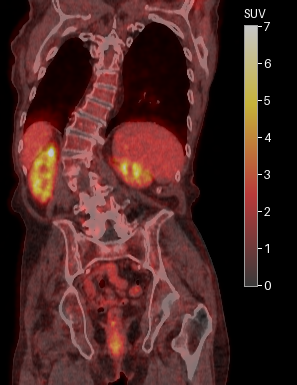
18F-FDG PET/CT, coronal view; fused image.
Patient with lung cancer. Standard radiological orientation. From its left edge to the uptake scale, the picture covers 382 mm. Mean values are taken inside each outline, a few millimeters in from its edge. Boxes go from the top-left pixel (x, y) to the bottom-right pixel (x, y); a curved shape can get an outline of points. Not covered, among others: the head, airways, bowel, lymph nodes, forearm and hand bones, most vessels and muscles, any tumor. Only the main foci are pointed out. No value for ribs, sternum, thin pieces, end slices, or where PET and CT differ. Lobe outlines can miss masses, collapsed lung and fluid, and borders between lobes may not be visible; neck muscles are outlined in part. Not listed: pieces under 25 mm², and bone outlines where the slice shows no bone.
The plane lies in the back part of the trunk.
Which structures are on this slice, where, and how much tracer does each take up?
Outlined structures:
Left kidney: (116, 165) to (151, 189); SUVmean 3.7
Right kidney: (28, 149) to (55, 203); SUVmean 4.4
Liver: (22, 121) to (52, 166); SUVmean 2.5
Left lower lobe: (106, 35) to (188, 152); SUVmean 0.6
Right lower lobe: (24, 40) to (90, 133); SUVmean 0.5
Left upper lobe: (140, 23) to (185, 68); SUVmean 0.4
Right upper lobe: (69, 39) to (80, 46)
Spleen: (112, 123) to (182, 182); SUVmean 2.2
Left deep back muscles: (117, 12) to (133, 36); SUVmean 1.1
Right deep back muscles: (92, 14) to (111, 36); SUVmean 1.0
Right gluteus maximus: (25, 267) to (40, 317); SUVmean 0.8
Left gluteus medius: (162, 220) to (210, 300); SUVmean 0.8
Right gluteus medius: (40, 227) to (61, 289); SUVmean 0.8
Left gluteus minimus: outline (166, 264) (170, 265) (177, 279) (187, 290) (190, 300) (184, 300) (182, 295) (178, 293) (166, 270); SUVmean 0.8
Left psoas: outline (99, 160) (104, 163) (111, 175) (115, 178) (116, 182) (112, 182) (111, 179) (102, 170) (98, 162)
Right psoas: (54, 163) to (69, 206); SUVmean 0.9
Left ilium, acetabulum and ischium: (142, 209) to (177, 352); SUVmean 1.1
Right ilium, acetabulum and ischium: outline (54, 220) (67, 220) (71, 223) (76, 234) (76, 257) (81, 271) (74, 276) (71, 286) (74, 288) (80, 302) (85, 322) (85, 335) (93, 350) (93, 354) (88, 359) (84, 358) (73, 344) (70, 329) (59, 314) (59, 302) (68, 285) (65, 279) (66, 250) (64, 236) (61, 230) (53, 224); SUVmean 1.1
Sacrum: (77, 229) to (146, 271); SUVmean 1.3
Left femur: (172, 304) to (210, 380) and (168, 302) to (175, 310); SUVmean 0.6
Left scapula: outline (185, 0) (193, 0) (192, 4) (187, 12) (187, 22) (190, 28) (190, 32) (192, 33) (193, 38) (195, 39) (199, 35) (201, 37) (203, 45) (206, 49) (206, 57) (205, 58) (206, 71) (200, 66) (193, 40) (191, 38) (191, 33) (189, 31) (189, 26) (185, 19) (181, 15) (178, 15) (177, 13) (167, 13) (166, 11) (163, 11) (176, 11) (177, 9) (181, 8) and (146, 7) to (161, 10); SUVmean 1.1
Right scapula: outline (53, 0) (56, 0) (60, 10) (67, 16) (89, 17) (86, 20) (83, 20) (79, 17) (65, 18) (60, 27) (55, 32) (53, 32) (49, 38) (45, 40) (39, 53) (39, 66) (36, 71) (34, 71) (34, 63) (40, 47) (51, 30) (59, 22) (59, 16) (53, 6)
Vertebrae (parts of 14 levels): (112, 21) to (115, 27) and (127, 25) to (132, 32) and (107, 30) to (118, 39) and (93, 35) to (124, 50) and (98, 49) to (103, 68) and (108, 54) to (117, 69) and (94, 70) to (116, 89) and (87, 86) to (115, 106) and (79, 100) to (109, 122) and (70, 114) to (101, 140) and (62, 134) to (94, 154) and (61, 155) to (90, 175) and (88, 172) to (97, 184) and (68, 178) to (75, 191) and (73, 185) to (111, 217) and outline (111, 197) (119, 206) (122, 206) (123, 202) (128, 200) (126, 205) (122, 208) (120, 206) (116, 211) (120, 216) (119, 222) (114, 221) (111, 217) (106, 217) (103, 228) (95, 228) (95, 223) (92, 221) (87, 226) (84, 226) (84, 223) (90, 219) (90, 214) (87, 211) (94, 211) (98, 218) (100, 214) (110, 210) and (114, 214) to (137, 233) and (86, 222) to (104, 235); SUVmean 1.5
Right ribs: (62, 28) to (75, 36) and (79, 32) to (92, 39) and (90, 46) to (97, 57) and (46, 47) to (56, 61) and (94, 63) to (97, 73) and (37, 69) to (44, 80) and (29, 88) to (34, 101) and (20, 113) to (25, 126) and (18, 141) to (21, 152) and (23, 167) to (25, 173)
Left ribs: outline (149, 14) (155, 14) (162, 21) (176, 26) (181, 33) (182, 38) (172, 31) (168, 25) (163, 24) (162, 22) (150, 20) (148, 18) and (134, 23) to (143, 31) and (126, 37) to (131, 46) and (183, 49) to (190, 61) and (118, 53) to (122, 61) and (187, 70) to (192, 80) and (187, 91) to (192, 104) and (186, 116) to (190, 131) and (185, 144) to (189, 157) and (175, 172) to (179, 180) and (156, 188) to (160, 192)
On PET there is increased uptake at (120, 162) to (126, 175) and (132, 163) to (140, 178), in or next to the left kidney (highest among them: peak SUV 6.6 in this picture). On PET there is increased uptake at (31, 146) to (55, 198), in or next to the right kidney (peak above SUV 7, the top of the scale).